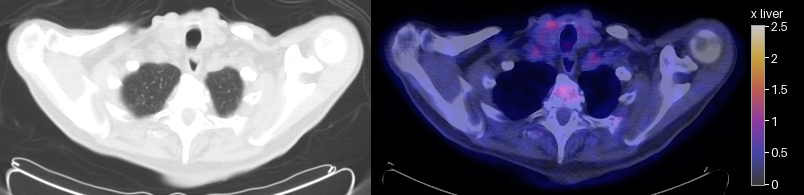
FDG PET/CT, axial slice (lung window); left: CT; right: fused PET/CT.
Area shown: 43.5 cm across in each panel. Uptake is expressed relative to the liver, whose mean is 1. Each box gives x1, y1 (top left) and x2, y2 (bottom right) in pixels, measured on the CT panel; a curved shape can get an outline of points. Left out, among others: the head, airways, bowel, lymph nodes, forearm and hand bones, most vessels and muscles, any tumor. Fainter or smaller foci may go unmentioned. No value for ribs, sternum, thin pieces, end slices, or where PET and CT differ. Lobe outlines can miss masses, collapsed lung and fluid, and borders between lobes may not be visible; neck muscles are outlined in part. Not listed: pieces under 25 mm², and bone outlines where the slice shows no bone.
The slice passes through the thoracic inlet.
The left upper lobe is at x1=203 y1=66 x2=244 y2=118, mean uptake 0.2 times the liver's. The right upper lobe is at x1=119 y1=62 x2=180 y2=119, mean uptake 0.2 times the liver's. Left thyroid lobe at x1=201 y1=31 x2=211 y2=47. The right thyroid lobe is at x1=175 y1=31 x2=183 y2=43. Left deep back muscles, x1=192 y1=130 x2=220 y2=154, mean uptake 0.4 times the liver's. The right deep back muscles are at x1=148 y1=127 x2=180 y2=155, mean uptake 0.4 times the liver's. Left clavicle: x1=233 y1=26 x2=252 y2=38. Right clavicle: x1=45 y1=29 x2=121 y2=55. Left humerus, x1=315 y1=30 x2=346 y2=62, mean uptake 0.1 times the liver's. Left scapula, outline 293,45 301,57 306,59 313,56 321,65 318,70 303,71 298,75 300,83 313,83 314,88 279,128 262,143 254,143 253,139 263,135 279,120 286,105 283,93 288,77 285,56, mean uptake 0.4 times the liver's. Right scapula, outline 34,26 44,34 41,60 60,89 72,101 76,101 86,90 86,79 95,86 96,93 91,95 90,106 98,123 107,122 104,135 98,130 87,129 76,123 59,105 44,81 25,65 19,44 25,31, mean uptake 0.3 times the liver's. Vertebrae (parts of three levels), x1=182 y1=75 x2=198 y2=84 and x1=173 y1=82 x2=204 y2=107 and outline 177,109 180,110 180,120 185,126 191,125 197,113 201,112 216,127 201,129 192,137 185,160 181,137 162,122 162,119 170,117, mean uptake 0.7 times the liver's. The right ribs are at x1=127 y1=62 x2=138 y2=69 and x1=108 y1=77 x2=120 y2=89 and x1=107 y1=104 x2=125 y2=120 and x1=159 y1=104 x2=173 y2=115. Left ribs at x1=240 y1=66 x2=255 y2=80 and x1=244 y1=91 x2=261 y2=104 and outline 204,108 206,108 207,114 219,119 234,117 247,121 237,131 208,119.